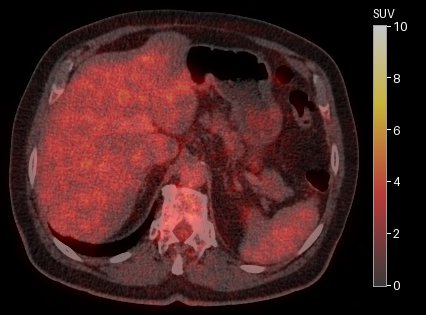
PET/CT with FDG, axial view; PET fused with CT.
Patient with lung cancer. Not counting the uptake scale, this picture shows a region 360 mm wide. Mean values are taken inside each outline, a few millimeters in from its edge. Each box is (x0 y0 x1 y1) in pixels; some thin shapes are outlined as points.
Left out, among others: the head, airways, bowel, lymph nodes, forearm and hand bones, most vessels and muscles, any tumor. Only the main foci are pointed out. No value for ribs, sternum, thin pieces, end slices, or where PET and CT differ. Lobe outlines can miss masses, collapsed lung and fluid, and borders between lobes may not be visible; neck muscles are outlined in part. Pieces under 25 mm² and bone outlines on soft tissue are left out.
Level of the lung bases and upper abdomen.
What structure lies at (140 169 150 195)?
Right adrenal.
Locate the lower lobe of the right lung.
Outline 153,209 149,225 135,243 116,254 83,254 59,238 75,239 94,246 115,243 136,232 147,222.
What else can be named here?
Right paraspinal muscles: (110 247 169 283); mean SUV 1.0
Left ribs: (320 104 329 115) and (331 146 338 174) and (297 226 321 254) and (205 228 216 245) and (240 266 262 272)
Portal or splenic vein: (139 115 152 131) and (247 173 261 188)
Spleen: (239 201 318 263); mean SUV 2.2
Left paraspinal muscles: (187 253 242 288); mean SUV 0.9
Liver: (37 32 198 242); mean SUV 2.8
IVC: (147 147 167 165); mean SUV 2.5
Aorta: (180 161 207 186); mean SUV 2.8
Right ribs: (50 84 62 102) and (30 149 36 185) and (150 222 157 238) and (54 238 81 260) and (111 252 130 262)
Left adrenal: (223 175 227 186)
Pancreas: outline 214,112 222,113 229,131 238,135 242,146 238,154 227,145 224,137 200,122 203,115 212,116 and (260 170 292 200); mean SUV 1.6
Stomach with its contents: (185 44 283 162); mean SUV 0.8
Vertebrae (parts of two levels): (159 188 209 257) and (173 253 182 274); mean SUV 3.0